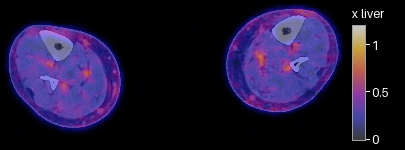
18F-FDG PET/CT, axial slice; fused image.
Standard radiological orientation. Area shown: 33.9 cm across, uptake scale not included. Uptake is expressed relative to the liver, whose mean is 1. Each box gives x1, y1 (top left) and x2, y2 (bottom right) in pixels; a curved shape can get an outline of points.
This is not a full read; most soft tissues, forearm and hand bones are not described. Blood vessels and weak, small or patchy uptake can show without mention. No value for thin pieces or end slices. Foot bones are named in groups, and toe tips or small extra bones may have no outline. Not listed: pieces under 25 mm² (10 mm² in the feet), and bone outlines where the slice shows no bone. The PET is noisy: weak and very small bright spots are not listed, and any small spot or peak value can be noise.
The slice passes through the lower legs.
[{"structure": "left fibula", "location": "x1=291 y1=56 x2=307 y2=71"}, {"structure": "right fibula", "location": "x1=42 y1=75 x2=58 y2=89"}, {"structure": "left tibia", "location": "x1=272 y1=15 x2=304 y2=44", "uptake": "about 0.1 x liver"}, {"structure": "right tibia", "location": "x1=40 y1=30 x2=72 y2=61", "uptake": "about 0.1 x liver"}]